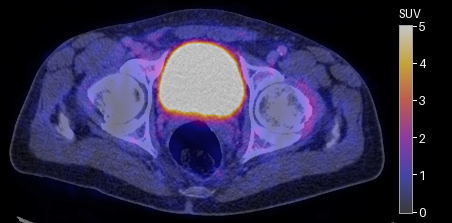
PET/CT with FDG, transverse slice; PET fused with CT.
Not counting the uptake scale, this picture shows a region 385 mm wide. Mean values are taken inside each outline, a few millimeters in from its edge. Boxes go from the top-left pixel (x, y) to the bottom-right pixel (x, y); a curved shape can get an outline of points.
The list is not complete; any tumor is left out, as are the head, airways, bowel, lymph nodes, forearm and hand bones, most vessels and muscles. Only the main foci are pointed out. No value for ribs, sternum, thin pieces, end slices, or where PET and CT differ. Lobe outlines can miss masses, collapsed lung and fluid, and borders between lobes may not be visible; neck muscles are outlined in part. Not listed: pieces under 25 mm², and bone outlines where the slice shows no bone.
Pelvic level.
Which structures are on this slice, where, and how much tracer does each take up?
| Structure | Location | Uptake |
|---|---|---|
| bladder | (159, 42) to (243, 110) | peak above the display maximum of SUV 5 |
| left femoral artery | (278, 45) to (286, 55) | - |
| right femoral artery | (122, 36) to (132, 46) | - |
| left external iliac or femoral vein | (267, 50) to (278, 62) | - |
| right external iliac or femoral vein | (132, 42) to (143, 53) | - |
| left gluteus maximus | outline (352, 144) (358, 145) (357, 156) (343, 166) (296, 176) (238, 198) (222, 196) (227, 185) (259, 165) | mean SUV 0.6 |
| right gluteus maximus | outline (39, 131) (67, 144) (87, 140) (111, 144) (160, 174) (168, 182) (168, 193) (144, 189) (91, 164) (44, 158) (33, 147) | mean SUV 0.5 |
| right gluteus medius | (39, 87) to (61, 132) | mean SUV 0.7 |
| right gluteus minimus | (64, 107) to (69, 115) | - |
| left iliopsoas muscle | (281, 51) to (317, 78) | mean SUV 0.7 |
| right iliopsoas muscle | (85, 37) to (124, 62) | mean SUV 0.8 |
| left iliac bone, acetabulum and superior pubic ramus | outline (239, 56) (255, 67) (278, 71) (280, 81) (261, 97) (261, 116) (269, 127) (297, 130) (294, 133) (298, 136) (288, 146) (258, 153) (243, 163) (241, 159) (249, 146) (252, 122) (250, 88) (242, 73) | mean SUV 1.0 |
| right iliac bone, acetabulum and superior pubic ramus | outline (166, 51) (163, 66) (152, 80) (151, 87) (148, 133) (154, 148) (152, 155) (138, 144) (112, 135) (104, 125) (105, 120) (128, 117) (135, 106) (136, 88) (119, 73) (122, 65) (132, 59) (155, 60) | mean SUV 0.9 |
| coccyx or lowest sacrum | (189, 187) to (203, 196) | - |
| left femur | (255, 82) to (312, 134) and (327, 122) to (338, 148) | mean SUV 0.7 |
| right femur | (87, 72) to (144, 123) and (55, 112) to (73, 140) | mean SUV 0.5 |